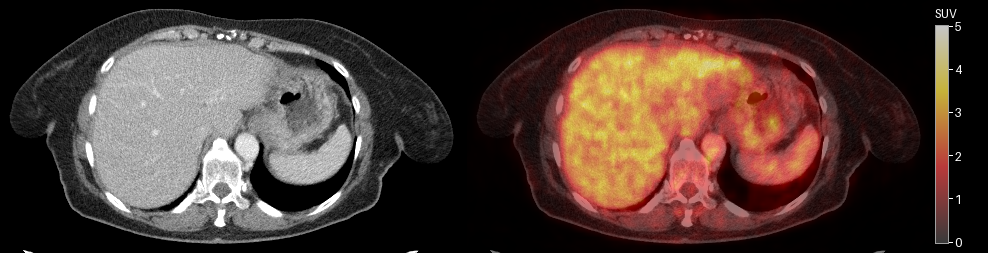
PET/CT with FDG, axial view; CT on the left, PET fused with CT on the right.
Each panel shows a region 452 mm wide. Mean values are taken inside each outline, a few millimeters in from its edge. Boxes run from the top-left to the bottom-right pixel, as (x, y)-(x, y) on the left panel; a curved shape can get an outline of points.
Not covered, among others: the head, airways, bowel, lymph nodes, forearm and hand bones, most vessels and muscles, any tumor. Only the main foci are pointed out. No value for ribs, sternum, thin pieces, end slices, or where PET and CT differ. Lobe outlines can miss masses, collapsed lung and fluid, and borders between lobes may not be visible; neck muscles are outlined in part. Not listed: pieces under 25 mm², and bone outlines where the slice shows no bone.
Level of the lung bases and upper abdomen.
Outlined structures:
- Liver: (92, 44)-(275, 207); SUVmean 2.8
- Left lower lobe: outline (260, 147) (261, 160) (268, 172) (285, 184) (321, 184) (342, 169) (353, 150) (352, 163) (341, 186) (321, 203) (304, 209) (277, 209) (260, 197) (251, 181) and (334, 74)-(349, 95); SUVmean 0.6
- Right lower lobe: (165, 196)-(184, 209)
- Left upper lobe: (319, 61)-(339, 78)
- Spleen: (269, 125)-(350, 183); SUVmean 2.0
- Stomach: (249, 65)-(332, 152); SUVmean 1.9
- Aorta: (234, 133)-(258, 160); SUVmean 2.1
- Inferior vena cava: (196, 124)-(213, 138)
- Left deep back muscles: (226, 207)-(276, 229); SUVmean 1.0
- Right deep back muscles: (163, 205)-(215, 227); SUVmean 1.1
- Vertebrae (parts of two levels): (194, 141)-(247, 207) and (216, 210)-(224, 226); SUVmean 1.8
- Right ribs: (102, 57)-(113, 72) and (89, 96)-(95, 113) and (86, 144)-(93, 166) and (173, 182)-(201, 212) and (106, 193)-(130, 212)
- Left ribs: (334, 64)-(347, 76) and (353, 97)-(358, 112) and (354, 137)-(361, 158) and (242, 184)-(246, 191) and (308, 193)-(339, 215) and (257, 201)-(281, 215)